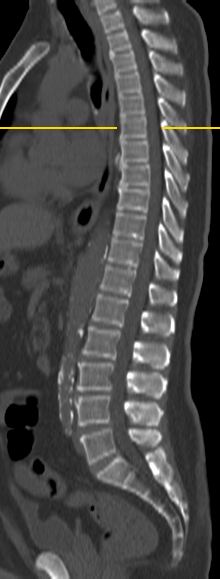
The yellow line on this side view shows where the following axial slice lies.
The slice is at T6.
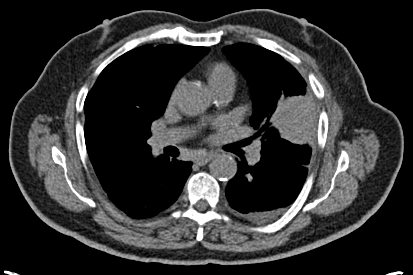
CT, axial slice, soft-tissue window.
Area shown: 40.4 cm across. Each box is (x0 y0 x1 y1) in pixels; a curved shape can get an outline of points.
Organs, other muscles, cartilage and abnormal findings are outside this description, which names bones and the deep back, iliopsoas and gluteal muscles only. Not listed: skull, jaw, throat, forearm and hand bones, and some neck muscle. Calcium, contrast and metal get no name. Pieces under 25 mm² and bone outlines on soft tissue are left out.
Labeled structures:
Part of T5: (197 228 202 239)
T6: (182 172 221 224)
Left rib 4: (262 40 299 62)
Left rib 5: (309 75 322 97)
Left rib 6: (319 112 327 147)
Left rib 7: outline 308,180 310,185 307,194 295,214 276,230 259,230 278,222 293,207
Right rib 4: (95 41 136 74)
Right rib 5: (77 88 87 111)
Right rib 6: (77 125 85 168)
Sternum: (179 29 220 46)
Left scapula: outline 342,152 347,155 347,167 335,176 333,186 327,196 313,207 304,210 306,205 323,197 328,192
Right scapula: outline 53,147 64,156 66,175 74,190 82,197 91,200 93,206 79,198 71,189 63,167 55,162 52,157
Left paraspinal muscles: (206 222 241 244)
Right paraspinal muscles: (160 220 195 241)